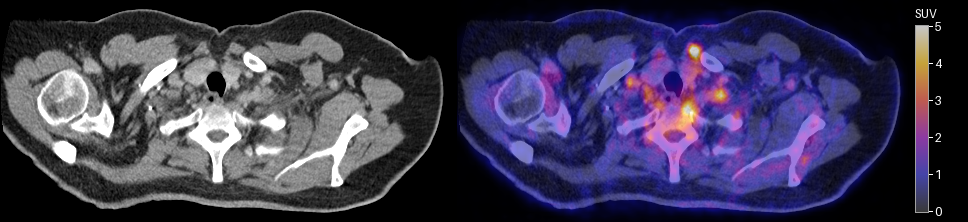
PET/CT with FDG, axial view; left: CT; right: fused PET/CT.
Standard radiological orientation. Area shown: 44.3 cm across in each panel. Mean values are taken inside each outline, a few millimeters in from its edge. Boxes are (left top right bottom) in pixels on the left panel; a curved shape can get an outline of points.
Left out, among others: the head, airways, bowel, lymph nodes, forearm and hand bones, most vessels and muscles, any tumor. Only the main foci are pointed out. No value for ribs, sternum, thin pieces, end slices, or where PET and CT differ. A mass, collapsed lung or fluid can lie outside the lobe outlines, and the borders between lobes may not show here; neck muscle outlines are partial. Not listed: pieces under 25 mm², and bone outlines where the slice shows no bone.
Lower neck and top of the chest.
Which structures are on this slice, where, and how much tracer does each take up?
[{"structure": "left thyroid lobe", "location": "(212 60 240 86)", "uptake": "SUVmean about 2.1"}, {"structure": "right thyroid lobe", "location": "(184 59 211 85)", "uptake": "SUVmean about 1.5"}, {"structure": "left deep back muscles", "location": "(223 149 250 176)", "uptake": "SUVmean about 1.2"}, {"structure": "right deep back muscles", "location": "(174 145 208 171)", "uptake": "SUVmean about 1.1"}, {"structure": "left clavicle", "location": "(243 53 265 71)", "uptake": "SUVmean about 1.1"}, {"structure": "right clavicle", "location": "outline 172,59 176,60 173,69 141,92 141,86 148,75 156,67", "uptake": "SUVmean about 0.5"}, {"structure": "right humerus", "location": "(38 70 88 125)", "uptake": "SUVmean about 0.8"}, {"structure": "left scapula", "location": "outline 354,113 363,117 367,125 347,143 338,167 342,180 339,185 331,183 333,158 329,155 316,156 297,167 290,167 276,179 286,167 329,147", "uptake": "SUVmean about 1.7"}, {"structure": "right scapula", "location": "(68 102 113 136) and (53 141 75 162)", "uptake": "SUVmean about 1.1"}, {"structure": "vertebrae (parts of two levels)", "location": "outline 226,112 240,137 223,152 220,158 222,181 215,182 211,154 188,134 206,115 and (246 148 251 154)", "uptake": "SUVmean about 2.4"}, {"structure": "right rib", "location": "(160 113 197 133)"}, {"structure": "left ribs", "location": "(261 115 283 130) and (257 146 279 153)"}]
There is a focus of increased uptake in the lower neck, left of the midline, next to the left clavicle (peak over SUV 5, where the scale ends), at (233 47 241 57). There is a focus of increased uptake in the lower neck, near the midline, next to the spine (peak over SUV 5, where the scale ends), at (226 104 236 116). At the edge of a vertebra, degenerative change or muscle can take up FDG; infection, inflammation or a tumor can look the same.